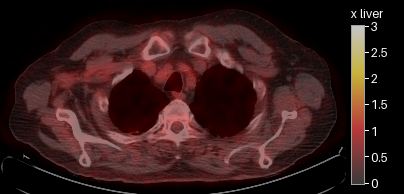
18F-FDG PET/CT, axial slice; fused image.
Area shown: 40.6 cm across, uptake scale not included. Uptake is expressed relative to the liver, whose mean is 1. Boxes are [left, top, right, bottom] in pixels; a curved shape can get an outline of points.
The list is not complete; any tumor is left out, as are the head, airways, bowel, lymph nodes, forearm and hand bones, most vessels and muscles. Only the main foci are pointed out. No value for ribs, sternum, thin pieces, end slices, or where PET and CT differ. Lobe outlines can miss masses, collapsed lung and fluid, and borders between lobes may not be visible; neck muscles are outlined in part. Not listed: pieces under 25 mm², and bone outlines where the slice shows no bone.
Chest.
Left upper lobe, [191, 66, 255, 136], mean uptake 0.2 times the liver's. Right upper lobe, [109, 71, 168, 134], mean uptake 0.3 times the liver's. Left deep back muscles [182, 139, 207, 158]: mean uptake 0.5 times the liver's. The right deep back muscles are at [146, 140, 173, 160], mean uptake 0.4 times the liver's. Left clavicle [189, 37, 211, 57]: mean uptake 0.4 times the liver's. Right clavicle, [140, 37, 169, 59], mean uptake 0.5 times the liver's. Left scapula: outline 283,111 294,111 296,115 286,119 279,133 266,145 265,153 271,160 268,166 260,164 260,154 255,147 247,146 230,154 240,145 255,142 259,143 256,144 258,146 273,136 281,124. Right scapula outline 58,108 72,111 84,133 117,147 101,142 85,143 84,149 90,163 83,165 79,160 82,151 73,135 72,127 67,121 58,119: mean uptake 0.4 times the liver's. The sternum is at [187, 33, 193, 39]. The vertebrae (parts of two levels) are at [164, 100, 188, 114] and [150, 115, 200, 142]. The right ribs are at [112, 68, 131, 85] and [100, 98, 108, 111] and [152, 116, 161, 130] and [110, 132, 144, 143]. Left ribs at [214, 50, 239, 68] and [254, 81, 265, 97] and [248, 114, 260, 131].